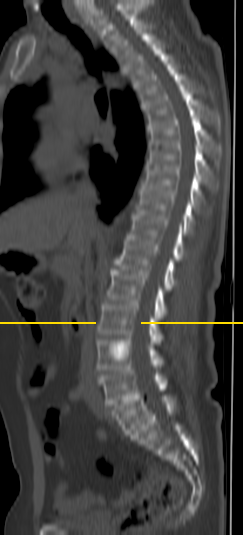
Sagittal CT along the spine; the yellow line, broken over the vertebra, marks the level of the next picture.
The line crosses the L2 vertebral body.
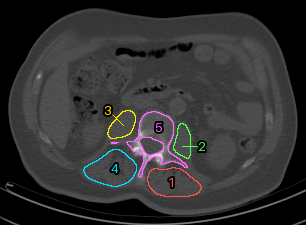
Axial CT, bone window.
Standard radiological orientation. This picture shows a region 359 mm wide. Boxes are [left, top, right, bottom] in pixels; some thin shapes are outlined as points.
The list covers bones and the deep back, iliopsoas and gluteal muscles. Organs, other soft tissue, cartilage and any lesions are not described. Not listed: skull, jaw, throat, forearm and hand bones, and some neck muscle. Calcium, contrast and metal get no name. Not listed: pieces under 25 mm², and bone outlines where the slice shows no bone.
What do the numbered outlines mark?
1: left deep back muscles
2: left psoas
3: right psoas
4: right deep back muscles
5: L2 vertebra
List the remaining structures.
Left 11th rib: [243, 158, 253, 166]
Right 11th rib: [40, 132, 50, 143]